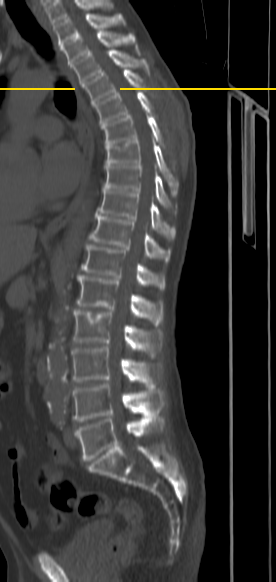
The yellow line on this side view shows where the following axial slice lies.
The line runs through the body of T5.
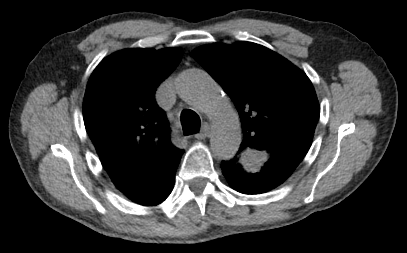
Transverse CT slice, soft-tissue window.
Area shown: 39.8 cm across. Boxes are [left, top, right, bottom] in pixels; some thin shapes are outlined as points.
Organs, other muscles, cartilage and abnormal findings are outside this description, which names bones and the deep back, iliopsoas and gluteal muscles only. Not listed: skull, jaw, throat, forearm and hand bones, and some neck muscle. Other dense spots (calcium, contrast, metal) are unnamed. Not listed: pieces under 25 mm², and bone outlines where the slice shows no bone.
T5 at [179, 144, 214, 179] and [195, 197, 205, 212]. The part of T6 is at [167, 187, 193, 216] and [204, 184, 232, 206]. The left rib 2 is at [241, 33, 273, 49]. The left rib 3 is at [304, 65, 319, 83]. The left rib 4 is at [320, 101, 328, 124]. Left rib 5: [305, 138, 320, 164]. The left rib 6 is at outline 215,177 226,187 245,195 288,189 275,200 239,203 217,187. The right rib 2 is at [131, 41, 141, 47]. Right rib 3 at [85, 54, 104, 76]. Right rib 4: [75, 112, 84, 140]. Right rib 5 at [87, 153, 101, 175]. Right rib 6: [108, 194, 148, 214] and [159, 177, 180, 211]. Sternum: [171, 30, 214, 45]. The left scapula is at outline 348,123 354,125 353,131 342,137 334,163 317,181 312,199 306,201 318,175 330,164 336,154 339,127. Right scapula: outline 55,144 62,145 71,154 78,181 102,206 104,212 100,211 77,185 68,161 53,153 52,146. The left paraspinal muscles are at [207, 200, 235, 220]. Right paraspinal muscles at [172, 203, 198, 226].